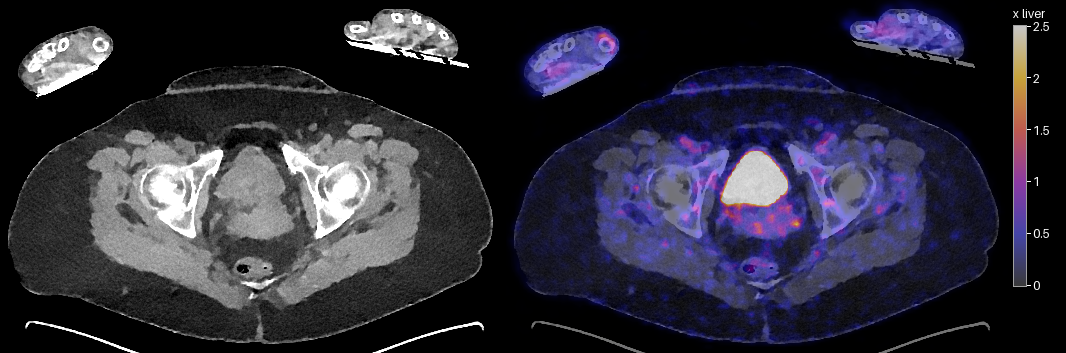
[18F]FDG PET/CT, transverse slice; CT on the left, PET fused with CT on the right.
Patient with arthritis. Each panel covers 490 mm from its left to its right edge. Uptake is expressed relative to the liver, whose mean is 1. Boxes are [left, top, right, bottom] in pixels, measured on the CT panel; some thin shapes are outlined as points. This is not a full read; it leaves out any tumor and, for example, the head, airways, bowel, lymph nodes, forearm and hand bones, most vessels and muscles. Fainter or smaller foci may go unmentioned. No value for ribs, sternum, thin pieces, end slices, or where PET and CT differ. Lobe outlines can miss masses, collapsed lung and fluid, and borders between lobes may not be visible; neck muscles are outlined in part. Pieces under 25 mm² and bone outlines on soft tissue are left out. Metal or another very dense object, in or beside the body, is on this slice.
Pelvis.
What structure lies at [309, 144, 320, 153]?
Left femoral vein.
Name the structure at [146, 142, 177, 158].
Right iliopsoas, mean uptake 0.2 times the liver's.
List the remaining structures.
Left gluteus maximus: outline 408,208 413,208 416,213 416,224 410,241 399,253 358,269 300,300 283,300 281,284 320,258 332,245 390,221; mean uptake 0.2 times the liver's
Right hip bone around the acetabulum: outline 218,147 223,149 223,155 217,171 198,190 192,219 195,234 187,237 164,223 158,212 189,197 192,187 181,167 195,163 202,155; mean uptake 0.5 times the liver's
Left femur: [325, 163, 370, 209]; mean uptake 0.1 times the liver's
Left iliopsoas: [328, 139, 362, 161]; mean uptake 0.2 times the liver's
Coccyx or lowest sacrum: [245, 281, 272, 288]
Urinary bladder: [216, 146, 283, 206]; peak over 2.5 x liver, where the scale ends
Right femur: [140, 164, 185, 211]; mean uptake 0.1 times the liver's
Right gluteus minimus: [121, 196, 153, 221]
Right gluteus medius: [95, 184, 133, 226]; mean uptake 0.4 times the liver's
Right femoral artery: [175, 137, 183, 147]
Left gluteus minimus: [365, 202, 373, 213]
Right gluteus maximus: outline 101,216 124,230 187,251 234,285 239,300 229,306 162,273 118,260 98,240 97,224; mean uptake 0.3 times the liver's
Right femoral vein: [184, 142, 194, 153]
Left hip bone around the acetabulum: outline 282,144 291,146 318,166 327,166 326,174 318,180 318,192 327,201 352,209 349,218 323,237 315,238 318,215 312,193 304,178 285,162; mean uptake 0.5 times the liver's
Left gluteus medius: [374, 207, 397, 223]
Left femoral artery: [321, 134, 331, 146]